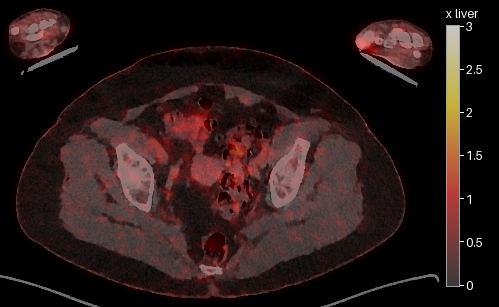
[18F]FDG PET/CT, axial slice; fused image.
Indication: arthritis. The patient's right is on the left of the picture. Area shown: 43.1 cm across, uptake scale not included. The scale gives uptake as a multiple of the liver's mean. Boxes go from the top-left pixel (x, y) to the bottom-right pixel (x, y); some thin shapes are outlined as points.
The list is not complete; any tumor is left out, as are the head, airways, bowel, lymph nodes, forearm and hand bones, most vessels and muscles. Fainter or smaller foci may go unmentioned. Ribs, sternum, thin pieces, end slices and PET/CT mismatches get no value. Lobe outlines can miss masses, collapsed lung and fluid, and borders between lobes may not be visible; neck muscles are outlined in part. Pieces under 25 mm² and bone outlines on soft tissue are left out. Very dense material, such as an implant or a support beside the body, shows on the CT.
Pelvic level.
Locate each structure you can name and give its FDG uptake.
[{"structure": "left external iliac artery", "location": "(263, 140) to (268, 150)"}, {"structure": "right external iliac or femoral artery", "location": "(150, 136) to (158, 147)"}, {"structure": "left external iliac vein", "location": "(255, 151) to (266, 167)"}, {"structure": "right external iliac vein", "location": "(156, 147) to (166, 162)"}, {"structure": "left gluteus maximus", "location": "outline (352, 202) (357, 203) (360, 213) (357, 223) (348, 232) (283, 259) (255, 275) (238, 272) (247, 251) (264, 237) (305, 224)", "uptake": "mean uptake 0.2 times the liver's"}, {"structure": "right gluteus maximus", "location": "outline (66, 194) (112, 224) (154, 234) (165, 240) (182, 257) (188, 273) (185, 276) (172, 275) (76, 235) (62, 216)", "uptake": "mean uptake 0.2 times the liver's"}, {"structure": "left gluteus medius", "location": "(292, 142) to (355, 219)", "uptake": "mean uptake 0.2 times the liver's"}, {"structure": "right gluteus medius", "location": "(62, 145) to (108, 212)", "uptake": "mean uptake 0.2 times the liver's"}, {"structure": "left gluteus minimus", "location": "outline (321, 142) (329, 143) (322, 170) (308, 195) (296, 201) (315, 148)", "uptake": "mean uptake 0.3 times the liver's"}, {"structure": "right gluteus minimus", "location": "outline (95, 148) (105, 156) (125, 196) (125, 204) (110, 195) (96, 173) (93, 164)", "uptake": "mean uptake 0.2 times the liver's"}, {"structure": "left iliopsoas", "location": "(267, 120) to (315, 162)", "uptake": "mean uptake 0.3 times the liver's"}, {"structure": "right iliopsoas", "location": "(106, 125) to (155, 161)", "uptake": "mean uptake 0.3 times the liver's"}, {"structure": "left ilium", "location": "(269, 139) to (309, 207)", "uptake": "mean uptake 0.4 times the liver's"}, {"structure": "right ilium and acetabulum", "location": "(116, 143) to (154, 212)", "uptake": "mean uptake 0.3 times the liver's"}, {"structure": "coccyx or lowest sacrum", "location": "(199, 265) to (222, 273)"}]